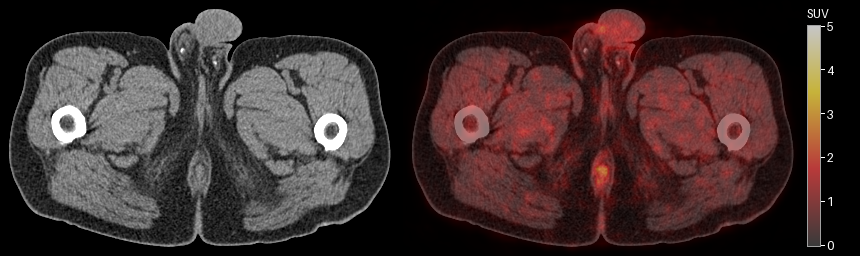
FDG PET/CT, transverse slice; left: CT; right: fused PET/CT.
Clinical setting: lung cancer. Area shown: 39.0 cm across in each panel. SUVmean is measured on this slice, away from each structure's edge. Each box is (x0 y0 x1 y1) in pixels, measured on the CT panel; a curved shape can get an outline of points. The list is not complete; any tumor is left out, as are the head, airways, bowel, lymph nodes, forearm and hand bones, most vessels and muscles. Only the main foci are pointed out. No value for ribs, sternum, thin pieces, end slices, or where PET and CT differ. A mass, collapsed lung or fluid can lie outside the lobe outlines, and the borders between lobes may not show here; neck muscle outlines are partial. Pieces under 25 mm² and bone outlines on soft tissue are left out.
Level of the upper thighs, below the pelvic bones.
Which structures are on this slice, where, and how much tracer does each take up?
Left gluteus maximus (262 161 341 221): mean SUV 0.7. Right gluteus maximus (52 155 153 223): mean SUV 0.7. Left femur (314 113 346 150): mean SUV 0.8. Right femur (51 105 85 142): mean SUV 0.8.